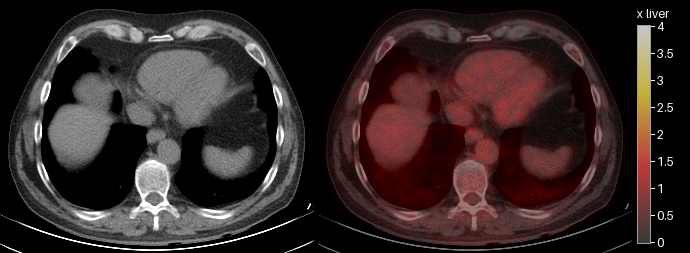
PET/CT with FDG, transverse slice; CT on the left, PET fused with CT on the right.
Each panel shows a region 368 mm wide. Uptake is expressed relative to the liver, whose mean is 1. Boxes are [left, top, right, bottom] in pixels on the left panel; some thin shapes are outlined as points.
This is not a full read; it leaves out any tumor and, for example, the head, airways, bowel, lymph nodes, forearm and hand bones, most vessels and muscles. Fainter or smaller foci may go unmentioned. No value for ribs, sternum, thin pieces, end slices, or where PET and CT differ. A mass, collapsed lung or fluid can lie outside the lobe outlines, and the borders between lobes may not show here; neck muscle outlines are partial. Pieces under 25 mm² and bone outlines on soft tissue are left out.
Level of the lung bases and upper abdomen.
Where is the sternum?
At [150, 35, 171, 41].
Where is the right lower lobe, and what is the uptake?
At [41, 121, 145, 198] and [75, 196, 78, 203]; mean uptake 0.4 times the liver's.
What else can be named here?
Vertebrae (parts of two levels): [130, 161, 178, 217] and [154, 216, 157, 228]; mean uptake 0.7 times the liver's
Right deep back muscles: [107, 213, 151, 231]; mean uptake 0.4 times the liver's
Liver: [53, 109, 107, 149]
Left upper lobe: [255, 70, 276, 110]
Right atrium: [128, 87, 155, 110]
Right middle lobe: [44, 49, 96, 121] and [116, 95, 119, 106]; mean uptake 0.3 times the liver's
Right ribs: [57, 39, 74, 61] and [41, 82, 49, 103] and [35, 122, 41, 142] and [38, 164, 50, 190] and [77, 212, 108, 220]
Spleen: [208, 147, 250, 169]
Left deep back muscles: [160, 213, 205, 231]; mean uptake 0.4 times the liver's
Left lower lobe: [176, 129, 218, 191] and outline 268,111 276,111 274,154 264,175 251,190 250,180 254,184 258,174 262,176 272,151 269,145 271,136 268,131 and [243, 183, 248, 190]
Right ventricle: [139, 50, 209, 102]; mean uptake 0.8 times the liver's
Myocardium: [173, 65, 229, 125]
Aorta: [157, 139, 180, 163]; mean uptake 0.8 times the liver's
Inferior vena cava: [127, 104, 154, 125]
Left ribs: [248, 46, 265, 65] and [273, 86, 281, 107] and [276, 127, 283, 145] and [263, 167, 276, 189] and [198, 209, 231, 218]